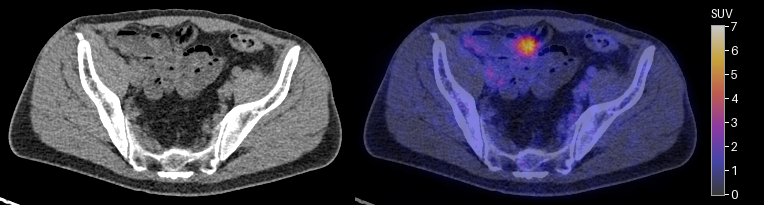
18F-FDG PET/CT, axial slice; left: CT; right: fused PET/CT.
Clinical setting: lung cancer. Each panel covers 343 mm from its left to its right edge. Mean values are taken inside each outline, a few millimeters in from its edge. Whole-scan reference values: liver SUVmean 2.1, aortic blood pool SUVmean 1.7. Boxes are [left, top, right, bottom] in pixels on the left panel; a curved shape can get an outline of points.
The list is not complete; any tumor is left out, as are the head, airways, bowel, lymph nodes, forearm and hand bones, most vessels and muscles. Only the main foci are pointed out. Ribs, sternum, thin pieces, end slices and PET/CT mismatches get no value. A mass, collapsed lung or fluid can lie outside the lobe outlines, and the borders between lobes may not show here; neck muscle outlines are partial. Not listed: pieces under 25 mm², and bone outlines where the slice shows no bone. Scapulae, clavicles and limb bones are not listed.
The slice passes through the pelvis.
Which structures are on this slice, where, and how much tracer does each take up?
Structures:
- Left iliac artery: [232, 66, 239, 74]
- Right iliac artery: [129, 57, 140, 70]
- Left iliac vein: [220, 80, 231, 96]
- Right iliac vein: [131, 71, 142, 85]
- Left gluteus maximus: outline 308,136 314,137 314,144 293,158 231,178 218,176 221,169 252,149; SUVmean 0.5
- Right gluteus maximus: outline 35,108 63,120 116,152 130,166 130,175 44,141 32,118; SUVmean 0.5
- Left gluteus medius: outline 311,65 316,65 321,71 325,83 321,124 314,130 251,144 249,140 257,132 300,101; SUVmean 0.6
- Right gluteus medius: outline 52,43 57,43 60,48 57,61 63,85 102,126 102,135 70,119 52,116 35,104 38,69 44,52; SUVmean 0.7
- Left gluteus minimus: outline 300,55 307,57 310,67 299,98 287,110 263,121 265,114 285,99; SUVmean 0.7
- Right gluteus minimus: outline 66,39 74,42 77,78 90,97 94,110 77,98 64,76; SUVmean 0.8
- Left iliopsoas: [232, 48, 288, 102]; SUVmean 0.9
- Right iliopsoas: [83, 29, 128, 91]; SUVmean 0.8
- Left hip bone: outline 296,45 300,47 297,63 283,101 262,115 240,144 221,159 227,114 238,105 257,101 268,94 281,78 288,53; SUVmean 1.2
- Right hip bone: outline 78,33 88,42 95,73 119,101 125,152 116,149 96,105 81,84; SUVmean 1.3
- Sacrum: outline 225,119 218,144 218,161 212,173 202,172 200,159 186,163 192,173 186,178 158,175 161,163 154,156 145,156 143,170 136,170 129,162 126,120 137,146 146,153 160,156 169,150 190,153 208,150 215,136 213,131; SUVmean 1.2
There is increased uptake at [163, 39, 180, 53] (peak SUV 6.0 in this picture).